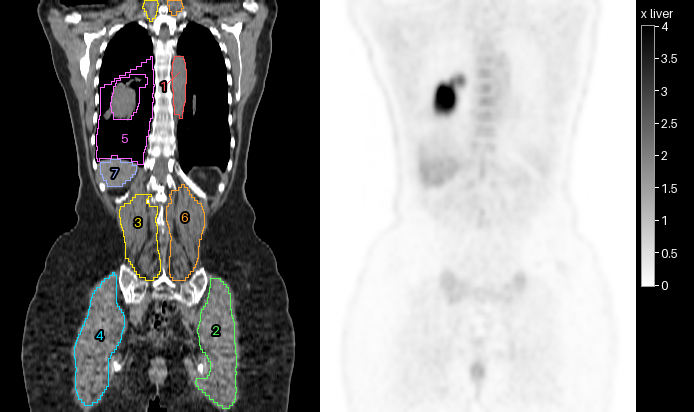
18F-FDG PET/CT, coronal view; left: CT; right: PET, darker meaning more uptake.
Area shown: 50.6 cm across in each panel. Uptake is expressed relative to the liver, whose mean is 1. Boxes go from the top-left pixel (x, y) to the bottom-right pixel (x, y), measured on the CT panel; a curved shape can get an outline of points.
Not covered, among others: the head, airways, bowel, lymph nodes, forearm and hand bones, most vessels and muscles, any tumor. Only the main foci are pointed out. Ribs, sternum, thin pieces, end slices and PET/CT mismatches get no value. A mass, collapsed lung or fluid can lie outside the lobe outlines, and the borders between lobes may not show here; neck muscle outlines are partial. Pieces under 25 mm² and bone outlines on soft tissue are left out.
The plane lies in the back part of the trunk.
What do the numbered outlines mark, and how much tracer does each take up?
1: aorta, mean uptake 0.8 times the liver's
2: left gluteus maximus, mean uptake 0.2 times the liver's
3: right deep back muscles, mean uptake 0.3 times the liver's
4: right gluteus maximus, mean uptake 0.3 times the liver's
5: right lower lobe, mean uptake 0.5 times the liver's
6: left deep back muscles, mean uptake 0.3 times the liver's
7: liver, here 1.1 times the whole liver's mean
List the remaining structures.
Left lower lobe: (177, 37) to (229, 171); mean uptake 0.3 times the liver's
Left upper lobe: (183, 25) to (219, 52)
Right upper lobe: (99, 25) to (152, 90); mean uptake 0.2 times the liver's
Left ilium: (190, 268) to (206, 302); mean uptake 0.8 times the liver's
Left ischium: (197, 362) to (204, 374)
Right ilium: (119, 265) to (135, 302); mean uptake 0.7 times the liver's
Right ischium: (114, 362) to (120, 370)
Sacrum: outline (163, 268) (165, 277) (173, 284) (170, 287) (173, 293) (180, 292) (181, 284) (186, 284) (192, 290) (193, 302) (191, 305) (181, 302) (180, 299) (174, 299) (173, 296) (171, 299) (169, 296) (153, 296) (153, 290) (155, 289) (153, 281) (157, 281) (161, 277) and (131, 281) to (147, 302); mean uptake 0.6 times the liver's
Left scapula: outline (238, 22) (241, 22) (241, 27) (240, 28) (240, 30) (239, 31) (239, 36) (238, 37) (238, 40) (239, 41) (239, 55) (240, 56) (240, 65) (241, 66) (241, 71) (240, 72) (240, 74) (239, 75) (239, 99) (236, 99) (236, 94) (237, 94) (238, 93) (238, 81) (239, 80) (239, 75) (240, 74) (240, 59) (239, 58) (239, 53) (238, 52) (238, 44) (237, 43) (237, 41) (236, 40) (236, 37) (235, 36) (234, 36) (234, 34) (233, 33) (229, 33) (229, 31) (228, 30) (224, 30) (223, 25) (228, 25) (228, 27) (229, 28) (231, 28) (232, 27) (232, 25) (237, 25) (238, 24) and (243, 3) to (256, 11)
Right scapula: outline (104, 28) (105, 33) (102, 33) (101, 36) (95, 36) (88, 47) (88, 71) (85, 80) (80, 65) (82, 56) (87, 49) (84, 40) (85, 31) (88, 34) (99, 34) and (66, 16) to (80, 24); mean uptake 0.3 times the liver's
Vertebrae (parts of 14 levels): (159, 6) to (167, 15) and (178, 12) to (185, 18) and (154, 16) to (175, 24) and (149, 25) to (159, 33) and (169, 25) to (175, 33) and (155, 41) to (172, 55) and (155, 53) to (171, 68) and (155, 69) to (169, 80) and (155, 81) to (170, 96) and (154, 97) to (171, 108) and (153, 109) to (173, 124) and (150, 125) to (174, 139) and (149, 140) to (174, 155) and (148, 159) to (154, 168) and (169, 159) to (173, 171) and (147, 175) to (155, 189) and (167, 175) to (175, 189) and (155, 184) to (165, 202) and (157, 206) to (162, 224); mean uptake 0.9 times the liver's
Right ribs: (139, 22) to (146, 27) and (110, 25) to (122, 33) and (152, 37) to (155, 43) and (100, 44) to (105, 52) and (96, 59) to (100, 68) and (95, 78) to (97, 86) and (95, 94) to (98, 105) and (93, 112) to (96, 124) and (92, 134) to (94, 146) and (93, 159) to (96, 168) and (144, 159) to (148, 171) and (100, 184) to (103, 189) and (115, 194) to (127, 202)
Left ribs: (178, 22) to (185, 30) and (211, 28) to (219, 36) and (173, 37) to (176, 46) and (220, 44) to (226, 52) and (225, 59) to (229, 68) and (227, 75) to (231, 83) and (228, 94) to (231, 105) and (229, 115) to (231, 124) and (231, 137) to (234, 146) and (228, 159) to (231, 171) and outline (176, 162) (179, 165) (182, 174) (201, 190) (201, 193) (204, 194) (204, 199) (202, 196) (197, 196) (197, 194) (194, 193) (194, 190) (191, 189) (188, 183) (186, 183) (181, 174) (177, 174) (174, 168) and (219, 184) to (223, 193)
An area of increased uptake lies in the right lung field, in or next to the right lower lobe, covering (113, 75) to (144, 114); peak above 4 times the liver's mean, the top of the scale.